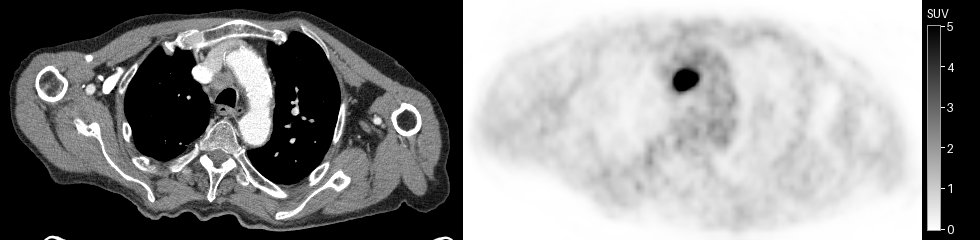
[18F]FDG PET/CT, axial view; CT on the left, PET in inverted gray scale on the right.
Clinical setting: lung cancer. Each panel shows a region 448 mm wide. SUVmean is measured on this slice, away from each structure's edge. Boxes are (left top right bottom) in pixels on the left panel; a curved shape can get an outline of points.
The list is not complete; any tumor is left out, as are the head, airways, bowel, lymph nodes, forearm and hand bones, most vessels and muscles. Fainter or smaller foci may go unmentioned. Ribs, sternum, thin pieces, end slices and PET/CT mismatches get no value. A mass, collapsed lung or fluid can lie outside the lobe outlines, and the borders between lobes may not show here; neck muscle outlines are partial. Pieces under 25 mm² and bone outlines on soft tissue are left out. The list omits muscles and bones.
Chest.
| Structure | Location | Uptake |
|---|---|---|
| right lower lobe | (125 89 196 160) | SUVmean 0.5 |
| left upper lobe | (248 32 339 185) | SUVmean 0.6 |
| right upper lobe | (128 47 208 135) | SUVmean 0.5 |
| aorta | (232 49 270 145) | SUVmean 1.7 |
Focal uptake in the chest, near the midline, next to the aorta, at (209 65 235 93): peak above SUV 5, the top of the scale.